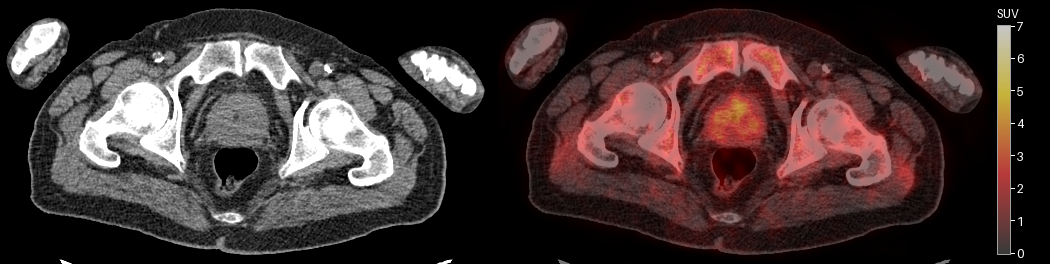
18F-FDG PET/CT, axial slice; left: CT; right: fused PET/CT.
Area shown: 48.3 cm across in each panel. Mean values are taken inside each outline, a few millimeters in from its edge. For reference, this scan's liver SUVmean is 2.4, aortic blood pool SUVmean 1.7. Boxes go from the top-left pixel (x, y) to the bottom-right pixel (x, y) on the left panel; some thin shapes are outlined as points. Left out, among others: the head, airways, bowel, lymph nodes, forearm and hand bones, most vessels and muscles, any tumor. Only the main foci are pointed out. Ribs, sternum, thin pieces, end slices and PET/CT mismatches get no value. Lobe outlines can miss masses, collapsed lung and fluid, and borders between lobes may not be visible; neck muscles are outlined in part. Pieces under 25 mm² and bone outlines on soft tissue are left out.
Pelvis.
Left femoral artery: (324, 62) to (334, 72). Right femoral artery: (152, 52) to (162, 61). The left femoral vein is at (309, 61) to (322, 75). Right femoral vein: (163, 52) to (174, 63). Left gluteus maximus (258, 181) to (408, 228): SUVmean 0.7. Right gluteus maximus, (57, 161) to (203, 229), SUVmean 0.8. Right gluteus medius at (66, 129) to (76, 146). The left iliopsoas is at (338, 76) to (376, 124), SUVmean 0.9. Right iliopsoas (109, 59) to (148, 84): SUVmean 0.7. Left hip bone around the acetabulum, (280, 101) to (328, 177), SUVmean 1.8. Left pubic bone, (244, 42) to (297, 89), SUVmean 2.5. Right hip bone, outline (218, 41) (239, 44) (240, 68) (237, 72) (221, 72) (207, 83) (195, 83) (188, 77) (180, 79) (177, 85) (179, 149) (185, 163) (182, 169) (178, 169) (162, 155) (144, 148) (140, 141) (160, 126) (167, 107) (169, 113) (174, 109) (167, 82) (191, 64) (201, 54) (204, 45), SUVmean 2.2. The coccyx or lowest sacrum is at (218, 212) to (242, 223). The left femur is at (309, 98) to (393, 185), SUVmean 1.5. The right femur is at (79, 82) to (168, 167), SUVmean 1.3.
There is also increased uptake at (238, 103) to (243, 112) (peak SUV 4.2 in this picture).